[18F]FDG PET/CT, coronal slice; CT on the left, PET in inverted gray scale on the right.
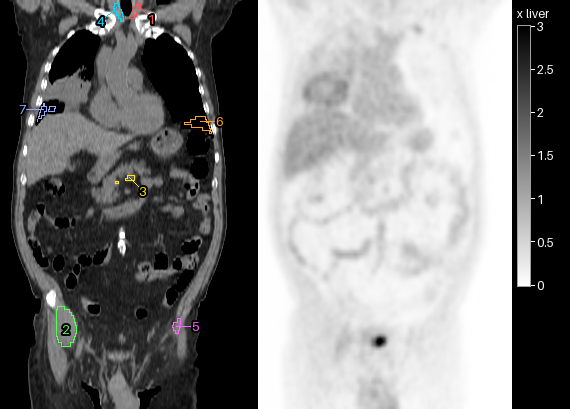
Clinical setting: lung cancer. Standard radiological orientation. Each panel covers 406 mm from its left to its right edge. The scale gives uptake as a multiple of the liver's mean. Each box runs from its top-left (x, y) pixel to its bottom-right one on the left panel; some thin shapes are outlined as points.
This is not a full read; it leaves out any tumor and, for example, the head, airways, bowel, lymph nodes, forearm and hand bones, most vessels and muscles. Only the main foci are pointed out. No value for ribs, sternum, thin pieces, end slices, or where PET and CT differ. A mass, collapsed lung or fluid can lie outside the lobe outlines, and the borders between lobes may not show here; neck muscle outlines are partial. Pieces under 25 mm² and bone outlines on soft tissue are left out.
The plane lies in the front part of the trunk.
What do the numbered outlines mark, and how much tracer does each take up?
1: left thyroid lobe
2: right iliopsoas, mean uptake 0.4 times the liver's
3: portal and splenic vein
4: right thyroid lobe
5: left iliopsoas
6: left lower lobe
7: right lower lobe
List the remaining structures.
Urinary bladder: (120, 337) to (123, 339)
Liver: (26, 112) to (131, 183); mean uptake on this slice 1.0 times the whole liver's mean
Left upper lobe: (142, 34) to (204, 121); mean uptake 0.2 times the liver's
Right upper lobe: (50, 31) to (99, 77); mean uptake 0.4 times the liver's
Pancreas: outline (132, 159) (136, 159) (137, 162) (142, 159) (144, 168) (149, 169) (150, 174) (135, 174) (134, 171) (133, 174) (117, 174) (114, 181) (117, 194) (115, 202) (100, 202) (97, 199) (97, 194) (100, 193) (104, 178) (107, 175) (112, 175) (116, 169) (120, 168) (120, 165) (129, 165); mean uptake 0.5 times the liver's
Stomach: (151, 128) to (183, 158) and (102, 150) to (119, 168) and (130, 140) to (139, 149); mean uptake 0.6 times the liver's
Myocardium: outline (137, 94) (156, 94) (162, 100) (165, 118) (164, 124) (159, 130) (154, 130) (153, 133) (135, 133) (134, 130) (128, 130) (124, 124) (123, 109) (124, 112) (127, 112) (130, 121) (137, 125) (138, 128) (154, 128) (155, 125) (159, 124) (161, 112) (158, 103) (154, 102) (153, 99) (137, 99)
Right atrium: (90, 87) to (120, 127); mean uptake 0.8 times the liver's
Left ventricle: (124, 97) to (160, 127); mean uptake 0.8 times the liver's
Right ventricle: (115, 112) to (125, 127)
Aorta: (107, 41) to (137, 102) and (118, 228) to (124, 252); mean uptake 0.8 times the liver's
Right femoral artery: (76, 340) to (82, 355)
Pulmonary artery: (127, 69) to (142, 90); mean uptake 0.8 times the liver's
Right ilium: (47, 290) to (55, 305)
Left clavicle: (135, 12) to (155, 33); mean uptake 0.3 times the liver's
Right clavicle: (94, 9) to (115, 27); mean uptake 0.3 times the liver's
Right ribs: (68, 31) to (73, 36) and (53, 47) to (58, 55) and (45, 62) to (50, 71) and (42, 81) to (46, 90) and (37, 97) to (41, 105) and (29, 116) to (33, 124) and (23, 147) to (26, 155) and (20, 175) to (25, 183)
Left ribs: (153, 28) to (162, 30) and (174, 37) to (180, 43) and (188, 50) to (193, 58) and (195, 69) to (200, 77) and (199, 87) to (202, 93) and (203, 103) to (208, 111) and (211, 125) to (215, 133) and (215, 153) to (218, 161) and (212, 178) to (216, 186)